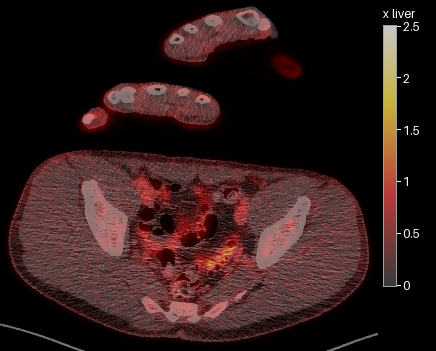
PET/CT with FDG, axial view; fused image.
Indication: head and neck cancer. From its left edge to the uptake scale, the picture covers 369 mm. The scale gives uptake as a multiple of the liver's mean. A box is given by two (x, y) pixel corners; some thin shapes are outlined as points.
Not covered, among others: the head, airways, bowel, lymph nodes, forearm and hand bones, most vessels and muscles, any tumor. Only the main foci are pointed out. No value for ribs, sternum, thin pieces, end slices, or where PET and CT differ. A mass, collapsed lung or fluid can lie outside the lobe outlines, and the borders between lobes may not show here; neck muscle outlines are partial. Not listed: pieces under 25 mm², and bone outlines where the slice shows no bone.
Pelvic level.
| Structure | Location | Uptake |
|---|---|---|
| left external iliac artery | (241, 196)-(249, 204) | - |
| right external iliac artery | (136, 179)-(146, 187) | - |
| left external iliac vein | (233, 205)-(246, 224) | - |
| right external iliac vein | (141, 188)-(151, 203) | - |
| left gluteus maximus | outline (343, 267) (348, 267) (348, 272) (342, 283) (317, 300) (231, 328) (221, 323) (222, 313) (237, 307) (267, 285) (291, 284) | mean uptake 0.2 times the liver's |
| right gluteus maximus | (27, 248)-(144, 323) | mean uptake 0.2 times the liver's |
| left gluteus medius | (275, 196)-(354, 278) | mean uptake 0.3 times the liver's |
| right gluteus medius | (24, 173)-(75, 257) | mean uptake 0.3 times the liver's |
| left gluteus minimus | outline (323, 198) (331, 201) (331, 209) (322, 234) (300, 254) (290, 255) (309, 226) (313, 205) | mean uptake 0.2 times the liver's |
| right gluteus minimus | (58, 174)-(97, 247) | mean uptake 0.2 times the liver's |
| left iliopsoas | (246, 176)-(309, 226) | mean uptake 0.2 times the liver's |
| right iliopsoas | (79, 159)-(138, 210) | mean uptake 0.3 times the liver's |
| left ilium | (256, 196)-(309, 268) | mean uptake 0.4 times the liver's |
| right ilium | (82, 181)-(126, 255) | mean uptake 0.4 times the liver's |
| sacrum | (142, 298)-(199, 321) and (205, 301)-(227, 317) | mean uptake 0.5 times the liver's |